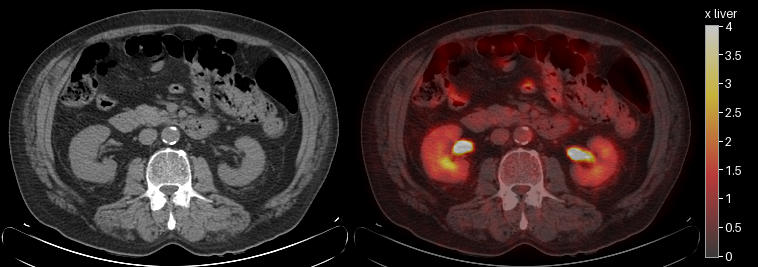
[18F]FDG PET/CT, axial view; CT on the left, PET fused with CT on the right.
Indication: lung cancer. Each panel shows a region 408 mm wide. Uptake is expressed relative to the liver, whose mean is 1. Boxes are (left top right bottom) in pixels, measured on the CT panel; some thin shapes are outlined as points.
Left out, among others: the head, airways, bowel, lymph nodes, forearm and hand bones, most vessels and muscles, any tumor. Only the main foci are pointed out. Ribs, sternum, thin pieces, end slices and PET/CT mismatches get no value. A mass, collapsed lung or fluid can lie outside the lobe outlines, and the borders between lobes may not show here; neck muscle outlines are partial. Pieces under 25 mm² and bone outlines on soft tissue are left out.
The slice passes through the abdomen.
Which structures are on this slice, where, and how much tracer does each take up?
Anatomy and uptake:
- Left kidney: (218 137 264 186); mean uptake 1.5 times the liver's
- Right kidney: (69 125 116 182); mean uptake 1.6 times the liver's
- Pancreas: (134 105 171 125); mean uptake 0.7 times the liver's
- Aorta: (161 126 180 143); mean uptake 0.8 times the liver's
- Inferior vena cava: (138 129 157 143); mean uptake 0.7 times the liver's
- Left deep back muscles: (177 201 245 239); mean uptake 0.3 times the liver's
- Right deep back muscles: (98 203 165 238); mean uptake 0.4 times the liver's
- Left psoas: (193 158 213 190); mean uptake 0.3 times the liver's
- Right psoas: (126 159 142 194); mean uptake 0.3 times the liver's
- Vertebrae (parts of two levels): (141 149 206 210) and (173 196 182 204) and (157 197 165 208) and (168 215 174 228); mean uptake 0.6 times the liver's
Increased uptake in or close to the left kidney lies at (215 147 242 162); peak above 4 times the liver's mean, the top of the scale. On PET there is increased uptake at (86 156 105 170) and (100 140 120 155), in or next to the right kidney (highest among them: peak above 4 times the liver's mean, the top of the scale).